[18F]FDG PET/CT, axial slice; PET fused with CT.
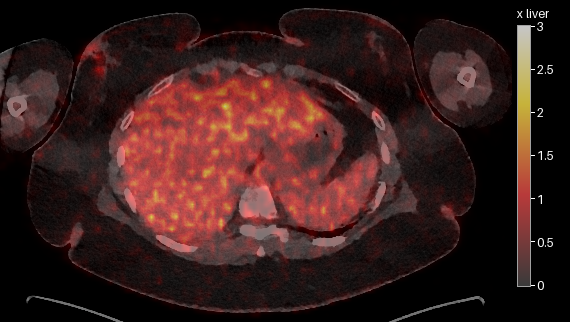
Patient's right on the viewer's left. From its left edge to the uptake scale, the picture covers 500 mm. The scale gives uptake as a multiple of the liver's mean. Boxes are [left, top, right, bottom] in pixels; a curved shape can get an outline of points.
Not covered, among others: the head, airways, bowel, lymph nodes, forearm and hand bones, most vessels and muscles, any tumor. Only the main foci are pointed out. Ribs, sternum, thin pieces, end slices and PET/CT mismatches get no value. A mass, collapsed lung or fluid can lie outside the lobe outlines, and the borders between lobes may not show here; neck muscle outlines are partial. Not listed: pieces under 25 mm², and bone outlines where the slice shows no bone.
Abdominal level.
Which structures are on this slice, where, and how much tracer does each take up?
[{"structure": "liver", "location": "[126, 75, 334, 239]", "uptake": "here 1.0 times the whole liver's mean"}, {"structure": "left lower lobe", "location": "[307, 227, 347, 236]"}, {"structure": "spleen", "location": "[279, 154, 378, 229]", "uptake": "mean uptake 0.8 times the liver's"}, {"structure": "stomach", "location": "[269, 118, 344, 190]", "uptake": "mean uptake 0.5 times the liver's"}, {"structure": "aorta", "location": "[253, 161, 275, 182]", "uptake": "mean uptake 0.8 times the liver's"}, {"structure": "inferior vena cava", "location": "[239, 154, 244, 159]"}, {"structure": "left deep back muscles", "location": "[266, 238, 308, 257]", "uptake": "mean uptake 0.2 times the liver's"}, {"structure": "right deep back muscles", "location": "[208, 236, 256, 260]", "uptake": "mean uptake 0.3 times the liver's"}, {"structure": "left humerus", "location": "[459, 65, 476, 87]", "uptake": "mean uptake 0.3 times the liver's"}, {"structure": "right humerus", "location": "[6, 95, 26, 116]", "uptake": "mean uptake 0.3 times the liver's"}, {"structure": "sternum", "location": "[248, 69, 258, 75]"}, {"structure": "vertebrae (parts of two levels)", "location": "[242, 183, 260, 197] and [241, 195, 275, 217] and [241, 224, 248, 228] and [239, 226, 278, 240] and [279, 232, 287, 240]"}, {"structure": "right ribs", "location": "[147, 76, 171, 95] and [121, 113, 133, 131] and [118, 149, 123, 166] and [124, 190, 136, 212] and [158, 236, 198, 251]"}, {"structure": "left ribs", "location": "[337, 84, 359, 101] and [372, 112, 384, 129] and [381, 144, 388, 163] and [369, 182, 384, 212] and [309, 236, 342, 246]"}]